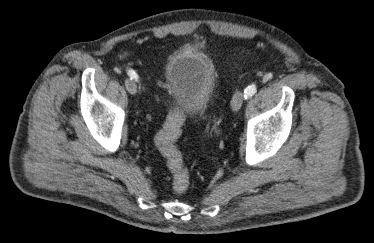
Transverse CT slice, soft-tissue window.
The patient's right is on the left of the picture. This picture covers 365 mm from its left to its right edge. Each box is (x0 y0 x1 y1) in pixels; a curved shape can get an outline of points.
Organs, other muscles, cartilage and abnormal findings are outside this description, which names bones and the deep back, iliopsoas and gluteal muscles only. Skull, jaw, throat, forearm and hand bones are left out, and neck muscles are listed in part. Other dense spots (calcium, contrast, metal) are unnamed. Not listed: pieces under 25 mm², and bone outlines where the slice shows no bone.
The slice passes through the pelvis.
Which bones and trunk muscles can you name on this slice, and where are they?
[{"structure": "left ilium", "location": "(247 87 293 164)"}, {"structure": "right ilium", "location": "(80 68 124 151)"}, {"structure": "sacrum", "location": "(162 201 192 220) and (200 205 218 215) and (139 198 155 208)"}, {"structure": "left gluteus maximus", "location": "(222 175 341 220)"}, {"structure": "right gluteus maximus", "location": "outline 34,145 56,161 76,165 115,182 135,202 135,209 122,211 101,198 37,183 25,166 26,153"}, {"structure": "left gluteus medius", "location": "(271 105 344 181)"}, {"structure": "right gluteus medius", "location": "(31 82 72 158)"}, {"structure": "left gluteus minimus", "location": "outline 304,98 313,99 318,105 312,129 289,158 276,161 274,158 299,123 300,102"}, {"structure": "right gluteus minimus", "location": "outline 62,76 72,78 73,104 89,130 93,144 77,137 60,109 57,82"}, {"structure": "left iliopsoas", "location": "outline 293,73 307,76 309,83 303,87 283,86 276,103 266,111 248,114 248,102 254,95"}, {"structure": "right iliopsoas", "location": "outline 76,56 93,59 121,84 124,103 114,104 108,100 97,87 93,70 74,64"}]